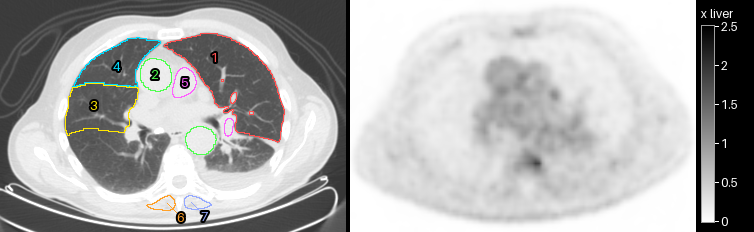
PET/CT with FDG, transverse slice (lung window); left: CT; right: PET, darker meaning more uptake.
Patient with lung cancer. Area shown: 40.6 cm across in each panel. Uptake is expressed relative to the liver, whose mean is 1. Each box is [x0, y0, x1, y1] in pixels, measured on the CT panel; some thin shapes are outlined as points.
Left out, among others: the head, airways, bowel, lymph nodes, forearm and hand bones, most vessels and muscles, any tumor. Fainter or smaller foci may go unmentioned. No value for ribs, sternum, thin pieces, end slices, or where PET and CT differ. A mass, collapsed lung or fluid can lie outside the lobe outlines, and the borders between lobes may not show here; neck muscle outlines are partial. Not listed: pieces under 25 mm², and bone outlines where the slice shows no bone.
The slice passes through the chest.
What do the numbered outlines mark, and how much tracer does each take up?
1: left upper lobe, mean uptake 0.2 times the liver's
2: aorta, mean uptake 0.8 times the liver's
3: right middle lobe, mean uptake 0.2 times the liver's
4: right upper lobe, mean uptake 0.2 times the liver's
5: pulmonary artery, mean uptake 0.7 times the liver's
6: right deep back muscles, mean uptake 0.4 times the liver's
7: left deep back muscles, mean uptake 0.4 times the liver's
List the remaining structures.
Right lower lobe: [67, 129, 170, 194]; mean uptake 0.3 times the liver's
Left scapula: outline 311,113 313,113 315,118 313,126 307,132 302,145 276,174 278,167 303,142 306,122
Right scapula: outline 37,147 43,149 47,153 54,167 59,173 66,177 75,178 82,183 85,188 63,177 54,169 47,160 38,157 35,154 35,148
Sternum: [158, 28, 182, 39]
Vertebrae (parts of two levels): outline 174,147 181,148 188,154 193,166 191,181 205,190 211,198 206,199 187,191 168,192 153,201 148,199 166,183 165,156 and [176, 197, 181, 209]; mean uptake 1.1 times the liver's
Right ribs: [84, 41, 111, 64] and [59, 100, 66, 118] and [60, 134, 67, 150] and [69, 157, 81, 175] and outline 162,174 164,177 162,184 147,197 139,200 113,201 104,198 98,192 98,188 102,188 115,195 135,195 151,188
Left ribs: [240, 39, 267, 62] and [280, 91, 290, 110] and [282, 123, 289, 139] and [271, 151, 281, 170] and outline 193,172 204,184 218,191 238,191 254,184 259,186 249,195 221,199 196,180 192,180